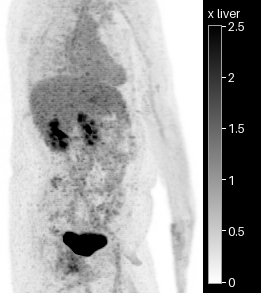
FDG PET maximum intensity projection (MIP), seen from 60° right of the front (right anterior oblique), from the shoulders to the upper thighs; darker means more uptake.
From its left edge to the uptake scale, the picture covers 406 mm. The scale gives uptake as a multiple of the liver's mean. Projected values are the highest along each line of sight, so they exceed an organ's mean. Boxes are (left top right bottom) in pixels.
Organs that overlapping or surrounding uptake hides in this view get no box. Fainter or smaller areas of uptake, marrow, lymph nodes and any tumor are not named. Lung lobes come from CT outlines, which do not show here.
The heart is at (67 46 129 89), peak uptake 1.6 times the liver's mean. Liver (28 72 128 151): projected value about 1.2 x the liver's mean. Left kidney (72 107 105 151): peak above 2.5 times the liver's mean, the top of the scale. Right kidney (41 114 77 157): peak above 2.5 times the liver's mean, the top of the scale. Urinary bladder, (59 230 109 259), peak above 2.5 times the liver's mean, the top of the scale.